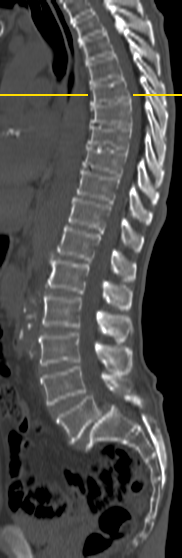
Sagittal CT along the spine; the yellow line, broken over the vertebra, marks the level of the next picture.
The slice is at T6.
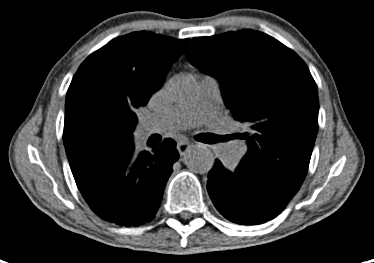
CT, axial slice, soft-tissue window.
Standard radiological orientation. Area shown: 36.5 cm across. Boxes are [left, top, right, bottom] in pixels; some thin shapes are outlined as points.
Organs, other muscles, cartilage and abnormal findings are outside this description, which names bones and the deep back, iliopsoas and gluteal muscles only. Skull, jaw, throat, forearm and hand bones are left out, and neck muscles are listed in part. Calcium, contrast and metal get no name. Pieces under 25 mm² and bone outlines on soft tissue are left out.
| Structure | Location |
|---|---|
| part of T5 | [181, 239, 186, 246] |
| T6 vertebra | [167, 171, 203, 213] and [167, 219, 204, 236] |
| part of T7 | [191, 219, 201, 223] |
| sternum | [179, 25, 214, 37] |
| left scapula | outline 341,157 344,157 345,161 339,173 327,180 311,202 298,206 308,200 315,190 323,185 331,167 |
| right scapula | outline 29,146 36,149 46,171 55,182 58,193 70,201 72,207 66,205 56,195 53,183 50,178 47,178 49,176 42,167 30,160 |
| left deep back muscles | [190, 228, 226, 247] |
| right deep back muscles | [150, 228, 178, 244] |
| right ribs | [88, 36, 115, 53] and [59, 74, 70, 95] and [56, 113, 63, 139] and [64, 163, 78, 201] and [127, 227, 150, 233] |
| left ribs | [267, 30, 292, 47] and [310, 66, 321, 87] and [319, 108, 324, 127] and [308, 148, 318, 173] and outline 205,208 215,218 241,227 267,224 289,210 280,223 267,232 231,235 204,218 |